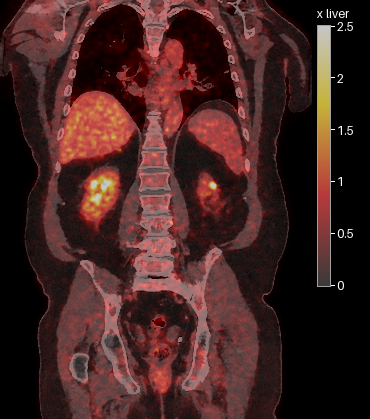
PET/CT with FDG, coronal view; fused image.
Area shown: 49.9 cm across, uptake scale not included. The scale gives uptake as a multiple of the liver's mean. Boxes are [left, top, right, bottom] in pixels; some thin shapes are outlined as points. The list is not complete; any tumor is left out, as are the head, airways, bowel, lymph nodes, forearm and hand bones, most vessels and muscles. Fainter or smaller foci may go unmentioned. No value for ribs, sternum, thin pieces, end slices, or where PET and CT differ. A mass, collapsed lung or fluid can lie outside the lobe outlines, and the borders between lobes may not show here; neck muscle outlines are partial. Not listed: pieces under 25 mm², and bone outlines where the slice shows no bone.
The plane lies in the back part of the trunk.
[{"structure": "left kidney", "location": "[197, 171, 217, 203]"}, {"structure": "right kidney", "location": "[80, 164, 118, 219]", "uptake": "mean uptake 1.2 times the liver's"}, {"structure": "liver", "location": "[58, 90, 134, 162]", "uptake": "mean uptake on this slice 1.0 times the whole liver's mean"}, {"structure": "left lower lobe", "location": "[180, 44, 237, 124]", "uptake": "mean uptake 0.2 times the liver's"}, {"structure": "right lower lobe", "location": "[71, 49, 146, 129] and [133, 73, 145, 84]", "uptake": "mean uptake 0.2 times the liver's"}, {"structure": "left upper lobe", "location": "[166, 9, 223, 53]", "uptake": "mean uptake 0.2 times the liver's"}, {"structure": "right upper lobe", "location": "[79, 4, 142, 55]", "uptake": "mean uptake 0.2 times the liver's"}, {"structure": "spleen", "location": "[188, 108, 243, 173]", "uptake": "mean uptake 0.7 times the liver's"}, {"structure": "left atrium", "location": "[163, 88, 165, 92]"}, {"structure": "aorta", "location": "[164, 99, 182, 135] and [165, 40, 182, 68]", "uptake": "mean uptake 0.8 times the liver's"}, {"structure": "left gluteus maximus", "location": "[226, 314, 256, 417]", "uptake": "mean uptake 0.3 times the liver's"}, {"structure": "right gluteus maximus", "location": "[65, 378, 88, 418] and [60, 329, 65, 357]", "uptake": "mean uptake 0.2 times the liver's"}, {"structure": "left gluteus medius", "location": "[208, 259, 243, 330]", "uptake": "mean uptake 0.3 times the liver's"}, {"structure": "right gluteus medius", "location": "[61, 268, 95, 353]", "uptake": "mean uptake 0.3 times the liver's"}, {"structure": "right gluteus minimus", "location": "[98, 304, 103, 324]"}, {"structure": "left psoas", "location": "[171, 181, 187, 237]", "uptake": "mean uptake 0.3 times the liver's"}, {"structure": "left iliopsoas", "location": "[190, 264, 201, 275]"}, {"structure": "right psoas", "location": "[120, 181, 137, 244]", "uptake": "mean uptake 0.3 times the liver's"}, {"structure": "right iliacus", "location": "[96, 270, 116, 290]", "uptake": "mean uptake 0.3 times the liver's"}, {"structure": "left ilium and ischium", "location": "outline 214,246 220,248 221,253 207,274 203,291 207,310 206,322 210,334 209,350 206,355 209,368 203,379 199,380 195,387 184,389 182,388 182,380 189,373 193,362 194,340 196,339 198,323 196,310 190,303 191,291 194,284 197,284 202,279 205,273 205,261 208,251", "uptake": "mean uptake 0.4 times the liver's"}, {"structure": "right hip bone", "location": "outline 84,259 90,261 93,273 104,290 108,294 116,296 118,303 116,327 125,350 128,372 135,383 139,385 139,392 127,392 126,386 115,377 112,363 102,353 100,340 105,327 105,303 103,296 91,280 90,274 79,264 79,261", "uptake": "mean uptake 0.3 times the liver's"}, {"structure": "sacrum", "location": "[132, 276, 191, 298]", "uptake": "mean uptake 0.5 times the liver's"}, {"structure": "right femur", "location": "[69, 353, 87, 382]", "uptake": "mean uptake 0.1 times the liver's"}, {"structure": "left scapula", "location": "outline 236,0 239,0 237,7 242,10 246,28 254,28 254,33 248,38 245,37 243,18 236,10 236,6 229,3 229,1 233,3"}, {"structure": "right scapula", "location": "outline 57,0 67,0 69,3 86,0 70,5 65,10 64,37 62,39 56,38 54,35 55,30 63,28 63,8"}, {"structure": "vertebrae (parts of 14 levels)", "location": "[140, 0, 148, 3] and [164, 0, 181, 4] and [141, 3, 167, 24] and [145, 25, 164, 38] and [147, 40, 160, 50] and [151, 51, 157, 54] and [149, 111, 157, 113] and [147, 115, 160, 129] and [142, 131, 165, 147] and [138, 150, 168, 167] and [138, 171, 169, 189] and [140, 194, 170, 212] and [140, 215, 171, 234] and [136, 236, 174, 255] and [133, 255, 172, 275]", "uptake": "mean uptake 0.5 times the liver's"}, {"structure": "right ribs", "location": "[96, 4, 111, 10] and [129, 4, 142, 14] and [85, 19, 92, 25] and [77, 34, 83, 42] and [72, 51, 78, 59] and [68, 69, 75, 78] and [63, 85, 70, 95] and [63, 104, 68, 115] and [57, 129, 62, 139] and [55, 163, 59, 173]"}, {"structure": "left ribs", "location": "[168, 8, 179, 17] and [199, 10, 213, 18] and [216, 26, 224, 33] and [224, 40, 229, 48] and [228, 55, 234, 63] and [230, 71, 237, 80] and [235, 88, 241, 98] and [238, 106, 243, 118] and [243, 129, 248, 140] and [246, 160, 248, 170]"}]
Increased uptake in or close to the left kidney lies at [210, 183, 215, 188]; peak over 2.5 x liver, where the scale ends. Increased uptake in or close to the right kidney lies at [91, 181, 96, 188], [91, 194, 100, 203] and [101, 180, 110, 190]; highest among them: peak over 2.5 x liver, where the scale ends.